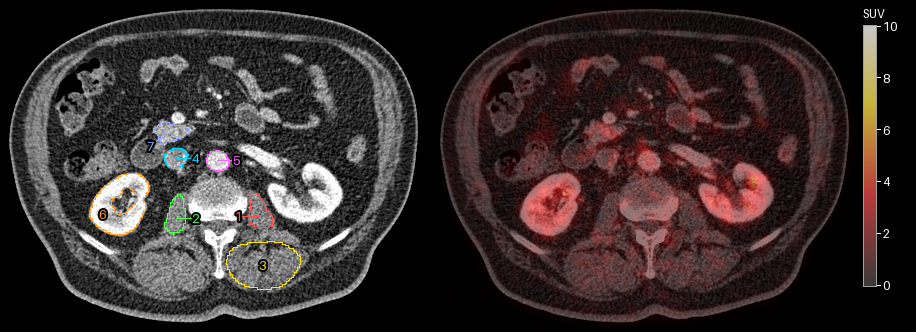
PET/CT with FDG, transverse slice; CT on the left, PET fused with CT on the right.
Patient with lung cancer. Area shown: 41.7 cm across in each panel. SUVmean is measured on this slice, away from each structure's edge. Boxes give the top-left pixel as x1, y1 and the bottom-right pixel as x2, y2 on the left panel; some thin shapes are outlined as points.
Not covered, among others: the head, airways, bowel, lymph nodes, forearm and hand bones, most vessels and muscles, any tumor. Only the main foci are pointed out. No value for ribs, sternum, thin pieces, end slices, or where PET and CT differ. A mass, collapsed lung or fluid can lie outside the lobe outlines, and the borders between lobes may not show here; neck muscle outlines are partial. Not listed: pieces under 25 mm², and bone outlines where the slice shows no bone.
The slice passes through the abdomen.
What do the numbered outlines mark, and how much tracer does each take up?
1: left psoas, SUVmean 0.8
2: right psoas, SUVmean 0.8
3: left deep back muscles, SUVmean 0.8
4: inferior vena cava, SUVmean 1.3
5: aorta, SUVmean 2.4
6: right kidney, SUVmean 2.9
7: pancreas, SUVmean 1.9
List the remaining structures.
Left kidney: x1=267 y1=162 x2=342 y2=221; SUVmean 2.9
Right deep back muscles: x1=137 y1=245 x2=212 y2=294; SUVmean 1.0
Vertebra: x1=188 y1=198 x2=246 y2=220 and outline 228,230 231,232 233,230 232,240 225,243 221,249 220,268 223,275 218,277 216,252 205,240 205,236 207,232 221,236; SUVmean 1.3
Right rib: x1=80 y1=231 x2=111 y2=254
Left rib: x1=320 y1=228 x2=349 y2=249
Increased uptake in or close to the left kidney lies at x1=319 y1=177 x2=324 y2=186; peak SUV 5.1 in this picture.